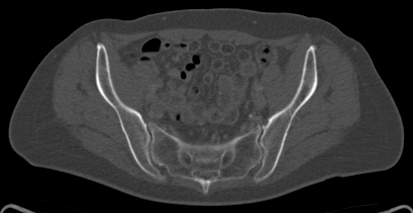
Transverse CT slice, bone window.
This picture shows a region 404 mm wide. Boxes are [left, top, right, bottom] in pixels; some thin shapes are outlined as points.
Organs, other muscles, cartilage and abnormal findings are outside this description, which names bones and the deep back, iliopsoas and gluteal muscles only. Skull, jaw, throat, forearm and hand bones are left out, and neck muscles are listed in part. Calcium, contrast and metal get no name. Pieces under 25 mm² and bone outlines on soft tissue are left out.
Pelvic level.
Left ilium: outline 310,46 315,47 317,86 293,115 275,168 269,176 256,182 254,175 262,165 259,148 262,126 290,102 301,80 305,52. Right ilium: outline 97,43 106,47 113,88 147,124 150,162 160,173 160,179 148,174 136,162 116,110 97,88. The sacrum is at [150, 124, 260, 192]. The right deep back muscles are at [174, 177, 198, 188]. Left gluteus maximus at outline 328,132 340,133 341,139 292,171 279,172 291,150. Right gluteus maximus: outline 77,127 112,141 143,174 131,174 80,145 71,134 71,130. Left gluteus medius: outline 334,53 349,64 352,72 357,98 353,119 343,125 325,126 287,146 291,129 333,91. Right gluteus medius: outline 73,50 79,55 76,89 94,109 118,127 123,142 86,123 67,122 57,112 54,105 57,75 65,56. The left gluteus minimus is at outline 322,50 330,50 335,58 329,89 317,105 299,114 318,86 318,55. The right gluteus minimus is at outline 87,46 92,49 93,83 112,115 102,111 80,85 80,56. Left iliopsoas: [261, 40, 307, 109]. Right iliopsoas: [108, 46, 149, 106].